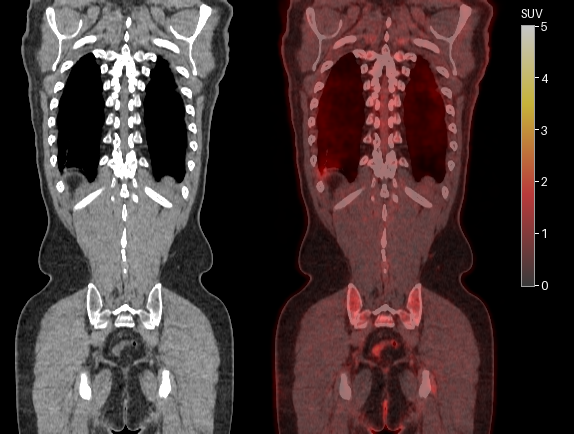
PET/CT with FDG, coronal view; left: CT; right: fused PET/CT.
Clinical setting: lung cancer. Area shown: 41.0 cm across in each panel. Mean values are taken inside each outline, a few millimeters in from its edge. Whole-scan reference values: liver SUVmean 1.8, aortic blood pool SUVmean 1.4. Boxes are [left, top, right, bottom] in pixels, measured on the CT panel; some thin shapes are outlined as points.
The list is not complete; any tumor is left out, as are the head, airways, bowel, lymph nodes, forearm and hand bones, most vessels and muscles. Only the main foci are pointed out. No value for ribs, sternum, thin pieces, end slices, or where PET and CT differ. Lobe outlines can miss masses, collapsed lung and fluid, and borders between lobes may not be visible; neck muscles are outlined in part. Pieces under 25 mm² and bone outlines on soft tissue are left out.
The plane lies in the back part of the trunk.
Anatomy and uptake:
Left lower lobe: [144, 58, 186, 179]; SUVmean 0.8, below the liver
Right lower lobe: [56, 66, 103, 179]; SUVmean 0.8, below the liver
Right upper lobe: [69, 54, 97, 76]
Left deep back muscles: [127, 189, 173, 307] and [129, 12, 148, 51]; SUVmean 0.6
Right deep back muscles: [74, 187, 121, 309] and [104, 14, 123, 51] and [102, 173, 107, 184]; SUVmean 0.6
Left gluteus maximus: [159, 290, 215, 433] and [143, 376, 152, 391]; SUVmean 0.6
Right gluteus maximus: [35, 289, 88, 433] and [94, 376, 107, 407]; SUVmean 0.6
Left ilium: [146, 283, 161, 324]; SUVmean 1.5
Left ischium: [158, 369, 170, 398]; SUVmean 0.8
Right ilium: [87, 283, 101, 323]; SUVmean 1.5
Right ischium: [79, 374, 90, 400]
Sacrum: outline 123,304 126,304 131,310 142,310 149,313 153,328 144,326 137,312 130,312 127,309 119,310 116,314 112,312 and [94, 310, 110, 328] and [115, 315, 133, 326]; SUVmean 1.4
Left scapula: outline 201,5 206,5 207,7 209,7 210,11 190,47 190,57 195,68 194,74 193,65 190,60 188,42 185,39 180,39 179,37 174,36 171,30 175,31 181,37 190,37 191,35 193,35 199,20; SUVmean 0.8
Right scapula: outline 47,9 53,10 54,23 61,35 73,35 80,23 75,36 62,38 59,57 54,69 52,66 58,57 59,40 49,25 46,16; SUVmean 0.8
Vertebrae (parts of 14 levels): [126, 19, 129, 27] and [124, 33, 128, 41] and [121, 45, 129, 55] and [105, 51, 134, 69] and [134, 51, 143, 62] and [108, 66, 120, 81] and [126, 66, 139, 79] and [112, 79, 119, 95] and [129, 79, 134, 92] and [113, 94, 116, 97] and [128, 100, 132, 111] and [115, 101, 118, 109] and [113, 117, 118, 128] and [128, 117, 132, 127] and [113, 135, 119, 155] and [127, 135, 132, 148] and [107, 152, 136, 177] and [112, 178, 114, 186] and [132, 178, 136, 186] and [120, 184, 128, 197] and [133, 196, 137, 202] and [122, 205, 126, 219] and [121, 229, 125, 246] and [122, 250, 125, 260]; SUVmean 1.0
Right ribs: [74, 35, 95, 48] and [93, 49, 104, 57] and [61, 61, 70, 72] and [101, 65, 106, 72] and [104, 80, 109, 88] and [54, 82, 62, 92] and [106, 96, 112, 106] and [50, 100, 56, 109] and [107, 114, 112, 123] and [48, 117, 53, 127] and [104, 135, 111, 141] and [48, 136, 53, 144] and [51, 156, 55, 165] and [100, 156, 107, 163] and [56, 182, 62, 191] and outline 99,189 100,191 91,199 88,204 74,209 74,206 77,203 86,198 92,192 98,191
Left ribs: [154, 38, 178, 53] and [144, 52, 155, 60] and [141, 66, 148, 74] and [177, 68, 187, 78] and [137, 80, 143, 90] and [182, 89, 190, 99] and [134, 96, 139, 106] and [186, 105, 193, 116] and [134, 114, 139, 123] and [188, 124, 195, 132] and [134, 133, 140, 141] and [190, 142, 196, 149] and [139, 159, 147, 165] and [188, 161, 193, 169] and [182, 187, 187, 197] and outline 145,187 148,187 156,194 164,198 168,203 170,203 169,207 159,204 150,197 146,193